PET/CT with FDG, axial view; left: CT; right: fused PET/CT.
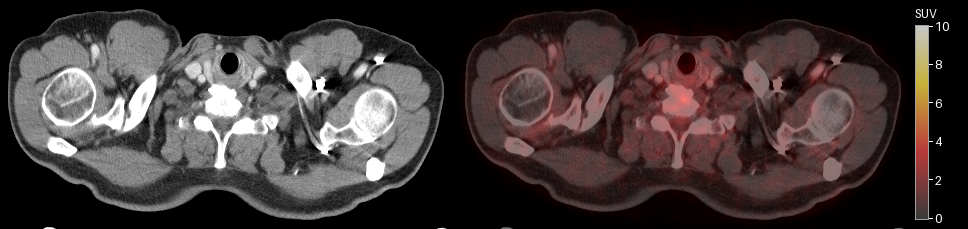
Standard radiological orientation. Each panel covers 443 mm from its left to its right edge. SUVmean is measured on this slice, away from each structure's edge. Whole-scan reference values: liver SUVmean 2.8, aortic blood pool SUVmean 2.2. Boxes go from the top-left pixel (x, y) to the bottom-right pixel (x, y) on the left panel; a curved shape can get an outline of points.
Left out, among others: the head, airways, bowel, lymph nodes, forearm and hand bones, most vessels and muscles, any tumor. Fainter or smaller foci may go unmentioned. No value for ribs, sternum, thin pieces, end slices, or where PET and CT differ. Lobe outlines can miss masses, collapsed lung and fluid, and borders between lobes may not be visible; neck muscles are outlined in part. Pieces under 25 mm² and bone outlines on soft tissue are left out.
The slice passes through the thoracic inlet.
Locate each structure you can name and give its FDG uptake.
On this slice:
- Left lobe of the thyroid: (243, 67) to (252, 83)
- Right lobe of the thyroid: (204, 61) to (211, 81)
- Left paraspinal muscles: (229, 135) to (259, 165); mean SUV 1.1
- Right paraspinal muscles: (185, 132) to (213, 160); mean SUV 1.2
- Left clavicle: (287, 61) to (311, 97)
- Right clavicle: (122, 74) to (156, 131); mean SUV 1.1
- Left humerus: (352, 88) to (396, 139); mean SUV 0.5
- Right humerus: (42, 68) to (95, 127); mean SUV 0.6
- Left scapula: (320, 119) to (373, 151) and (366, 158) to (385, 180); mean SUV 0.9
- Right scapula: (84, 97) to (125, 131) and (47, 137) to (75, 156); mean SUV 1.1
- Vertebrae (parts of two levels): (205, 86) to (241, 116) and (194, 117) to (208, 122) and (180, 118) to (188, 127) and (235, 118) to (267, 133) and outline (195, 121) (210, 121) (211, 127) (218, 132) (220, 140) (234, 126) (244, 131) (239, 133) (232, 131) (228, 135) (224, 148) (225, 164) (222, 167) (215, 165) (219, 156) (219, 141) (214, 132) (210, 128) (205, 130) (197, 127); mean SUV 2.2
- Left rib: (263, 115) to (277, 127)